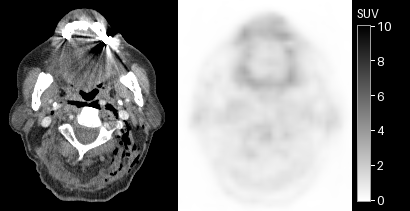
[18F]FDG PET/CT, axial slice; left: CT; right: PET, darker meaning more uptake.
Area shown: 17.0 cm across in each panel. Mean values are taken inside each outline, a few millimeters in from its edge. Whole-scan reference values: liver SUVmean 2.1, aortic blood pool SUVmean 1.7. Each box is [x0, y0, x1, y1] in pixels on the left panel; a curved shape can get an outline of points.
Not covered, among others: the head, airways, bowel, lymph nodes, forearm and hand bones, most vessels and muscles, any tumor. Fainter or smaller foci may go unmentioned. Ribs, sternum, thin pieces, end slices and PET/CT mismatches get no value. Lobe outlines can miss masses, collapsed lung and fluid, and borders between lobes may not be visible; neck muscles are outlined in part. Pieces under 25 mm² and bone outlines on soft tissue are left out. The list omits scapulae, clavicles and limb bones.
Level of the upper cervical spine.
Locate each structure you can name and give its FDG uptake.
Cervical vertebra: outline 84,107 97,110 100,126 107,132 116,121 121,122 121,127 79,158 78,148 65,138 59,127 71,125 79,144 92,144 101,127 79,123
A focus of increased uptake lies at the level of the upper neck, left of the midline, in front of the spine, at [103, 70, 116, 84]; peak SUV 3.5 in this picture. A focus of increased uptake lies at the level of the upper neck, over 4 cm in front of the spine, at [64, 30, 71, 39]; peak SUV 3.4 in this picture. There is a focus of increased uptake at the level of the upper neck, over 4 cm in front of the spine (peak SUV 3.3 in this picture), at [94, 30, 110, 39]. Focal uptake at the level of the upper neck, right of the midline, in front of the spine, at [62, 67, 85, 86]: peak SUV 3.3 in this picture.